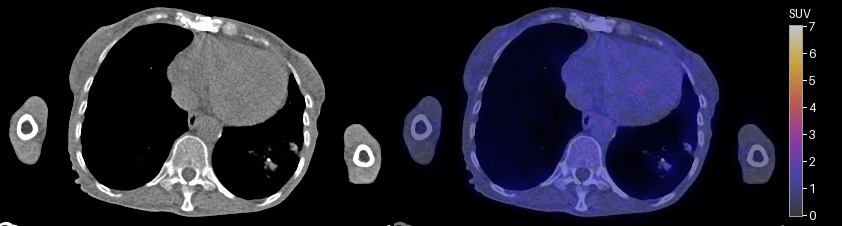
18F-FDG PET/CT, axial slice; CT on the left, PET fused with CT on the right.
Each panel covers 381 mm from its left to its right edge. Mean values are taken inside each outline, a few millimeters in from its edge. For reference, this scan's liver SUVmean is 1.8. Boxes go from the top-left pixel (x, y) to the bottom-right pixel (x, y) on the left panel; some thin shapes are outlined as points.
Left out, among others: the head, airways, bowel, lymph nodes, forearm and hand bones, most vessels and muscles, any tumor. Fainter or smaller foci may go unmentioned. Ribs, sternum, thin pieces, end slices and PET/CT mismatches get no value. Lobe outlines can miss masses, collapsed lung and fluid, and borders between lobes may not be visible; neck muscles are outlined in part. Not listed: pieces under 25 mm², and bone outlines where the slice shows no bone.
Chest.
Left lower lobe (211, 118) to (303, 199): SUVmean about 0.5, well below the liver. The right lower lobe is at (81, 89) to (187, 189), SUVmean about 0.4, well below the liver. The right middle lobe is at (85, 24) to (192, 114), SUVmean about 0.4, well below the liver. Left upper lobe, (271, 76) to (304, 129), SUVmean about 0.8, below the liver. The myocardium is at outline (259, 52) (277, 56) (286, 69) (283, 100) (272, 114) (257, 122) (228, 122) (211, 105) (211, 84) (225, 70), SUVmean about 1.1, below the liver. The right atrium is at (168, 60) to (204, 97), SUVmean about 1.3, below the liver. Left ventricle (221, 58) to (280, 114): SUVmean about 1.4, below the liver. Right ventricle, (184, 40) to (260, 83), SUVmean about 1.3, below the liver. The aorta is at (196, 116) to (221, 142), SUVmean about 1.4, below the liver. Inferior vena cava: (171, 87) to (198, 109). Left deep back muscles, (193, 190) to (238, 211), SUVmean about 0.9. The right deep back muscles are at (138, 187) to (183, 206), SUVmean about 1.0. The left humerus is at (353, 144) to (373, 166), SUVmean about 0.7. Right humerus (17, 114) to (37, 139): SUVmean about 0.8. Sternum at (199, 24) to (211, 30). Vertebrae (parts of two levels), (161, 135) to (214, 189) and (182, 192) to (192, 209), SUVmean about 1.5. The right ribs are at (99, 41) to (115, 60) and (85, 76) to (92, 89) and (79, 101) to (86, 112) and (76, 123) to (81, 135) and (78, 152) to (84, 166) and (147, 164) to (168, 185) and (96, 183) to (120, 196). Left ribs at (288, 64) to (298, 83) and (305, 95) to (311, 106) and (304, 112) to (309, 125) and (304, 130) to (309, 145) and (296, 158) to (303, 174) and (207, 169) to (234, 197) and (262, 192) to (280, 205).